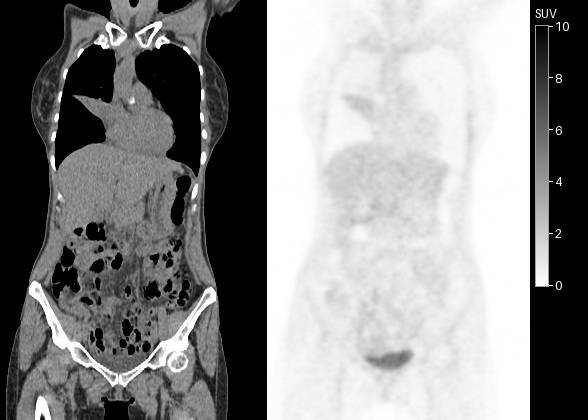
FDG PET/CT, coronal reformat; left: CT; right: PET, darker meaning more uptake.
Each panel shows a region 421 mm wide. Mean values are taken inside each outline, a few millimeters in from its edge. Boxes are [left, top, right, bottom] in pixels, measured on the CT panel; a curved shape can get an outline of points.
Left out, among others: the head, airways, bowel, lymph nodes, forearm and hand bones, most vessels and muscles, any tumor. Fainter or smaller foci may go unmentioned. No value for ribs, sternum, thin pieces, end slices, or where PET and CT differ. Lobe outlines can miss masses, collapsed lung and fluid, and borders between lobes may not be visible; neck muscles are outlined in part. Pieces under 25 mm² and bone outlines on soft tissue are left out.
The plane lies in the front part of the trunk.
Structures:
Urinary bladder: [95, 352, 144, 372]; peak SUV 5.8 in this picture
Gallbladder: [92, 210, 103, 222]
Liver: [57, 142, 178, 233]; SUVmean about 1.8
Left lower lobe: [167, 109, 199, 173]; SUVmean about 0.4, well below the liver
Right lower lobe: [54, 99, 103, 166]; SUVmean about 0.4, well below the liver
Right middle lobe: [76, 97, 91, 102] and [99, 96, 110, 102]
Left upper lobe: [136, 45, 199, 134]; SUVmean about 0.4, well below the liver
Right upper lobe: [61, 45, 114, 98]; SUVmean about 0.6, well below the liver
Pancreas: [113, 201, 144, 222]
Stomach: [136, 171, 175, 239]; SUVmean about 1.4, below the liver
Left thyroid lobe: [133, 2, 141, 14]
Right thyroid lobe: [124, 0, 132, 16]
Myocardium: outline 143,107 155,107 160,111 166,112 171,118 174,141 164,153 150,151 137,134 136,116; SUVmean about 1.1, below the liver
Right atrium: [103, 96, 125, 138]; SUVmean about 1.2, below the liver
Left ventricle: [145, 112, 169, 149]; SUVmean about 1.2, below the liver
Right ventricle: [115, 112, 149, 151]; SUVmean about 1.2, below the liver
Aorta: [113, 58, 134, 110]; SUVmean about 1.3, below the liver
Left external iliac artery: [154, 322, 156, 329]
Right external iliac artery: [83, 317, 87, 327]
Left external iliac vein: [153, 330, 157, 342]
Right external iliac vein: [82, 324, 87, 342]
Main pulmonary artery: [134, 81, 150, 106]; SUVmean about 1.2, below the liver
Left gluteus medius: [206, 306, 215, 355]; SUVmean about 0.6
Right gluteus medius: [18, 309, 33, 357]; SUVmean about 0.6
Left gluteus minimus: [193, 313, 206, 359]; SUVmean about 0.6
Right gluteus minimus: [33, 300, 47, 353]; SUVmean about 0.6
Left iliopsoas: [157, 298, 199, 338] and [172, 369, 192, 393]; SUVmean about 0.8
Right iliopsoas: outline 49,298 61,311 79,322 80,331 77,340 71,340 67,335 52,310 and [50, 366, 66, 383]; SUVmean about 0.7
Left ilium, acetabulum and pubic bone: outline 207,287 213,289 215,297 197,315 187,334 186,348 181,350 175,348 168,351 164,358 164,365 156,366 155,368 144,366 125,385 121,385 118,381 120,373 139,366 158,346 160,341 174,336 181,327 182,322 195,310; SUVmean about 1.1
Right ilium, acetabulum and pubic bone: outline 32,281 39,283 48,305 51,307 67,338 70,341 79,343 95,362 116,373 117,383 111,385 106,377 93,366 85,366 78,361 74,361 71,352 66,346 64,348 57,346 52,340 52,328 47,321 45,309 37,298 29,293 29,285; SUVmean about 1.1
Left clavicle: [135, 21, 161, 46]; SUVmean about 0.9
Right clavicle: [106, 22, 125, 46]; SUVmean about 1.0
Left femur: [167, 352, 186, 372]; SUVmean about 0.7
Right femur: [35, 396, 50, 419]; SUVmean about 0.4
Right ribs: [94, 34, 108, 48] and [77, 49, 82, 57] and [63, 69, 66, 78] and [59, 92, 60, 100] and [54, 114, 58, 121] and [52, 133, 55, 140] and [51, 156, 53, 168] and [57, 193, 60, 198]
Left ribs: [156, 37, 168, 48] and [183, 47, 189, 53] and [198, 66, 201, 74] and [201, 90, 203, 98] and [200, 112, 203, 121] and [202, 131, 206, 138] and [200, 152, 205, 162] and [192, 184, 196, 198]